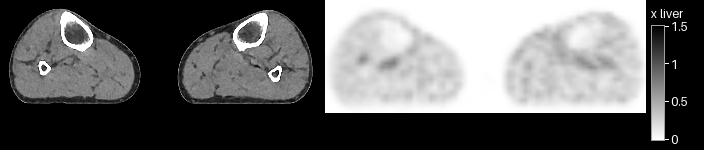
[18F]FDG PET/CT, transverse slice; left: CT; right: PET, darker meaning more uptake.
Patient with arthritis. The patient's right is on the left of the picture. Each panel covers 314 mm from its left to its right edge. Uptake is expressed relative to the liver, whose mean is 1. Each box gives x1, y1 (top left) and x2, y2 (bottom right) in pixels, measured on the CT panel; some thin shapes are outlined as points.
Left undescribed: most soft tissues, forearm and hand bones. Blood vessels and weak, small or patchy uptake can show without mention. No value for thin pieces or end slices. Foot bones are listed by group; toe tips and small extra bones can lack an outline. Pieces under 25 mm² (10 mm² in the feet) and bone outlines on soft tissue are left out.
The slice passes through the lower legs.
[{"structure": "left fibula", "location": "x1=268 y1=65 x2=281 y2=81"}, {"structure": "right fibula", "location": "x1=38 y1=60 x2=49 y2=73"}, {"structure": "left tibia", "location": "x1=233 y1=11 x2=269 y2=50", "uptake": "mean uptake 0.2 times the liver's"}, {"structure": "right tibia", "location": "x1=59 y1=11 x2=92 y2=50", "uptake": "mean uptake 0.1 times the liver's"}]